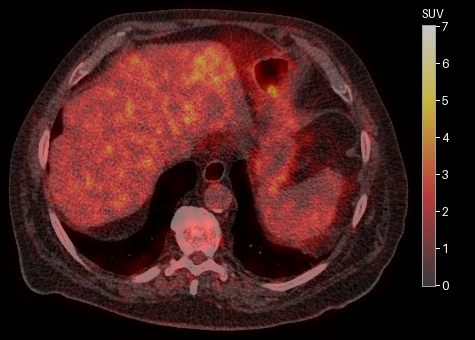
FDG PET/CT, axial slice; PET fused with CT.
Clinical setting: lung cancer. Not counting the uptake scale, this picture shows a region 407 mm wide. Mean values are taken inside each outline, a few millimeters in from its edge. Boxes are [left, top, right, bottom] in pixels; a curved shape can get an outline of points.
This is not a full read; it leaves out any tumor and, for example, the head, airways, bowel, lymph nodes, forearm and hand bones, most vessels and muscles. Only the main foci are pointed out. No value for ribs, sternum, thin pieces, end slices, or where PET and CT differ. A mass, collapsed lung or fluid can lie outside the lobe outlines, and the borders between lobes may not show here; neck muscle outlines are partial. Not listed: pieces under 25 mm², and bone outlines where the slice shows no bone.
Level of the lung bases and upper abdomen.
| Structure | Location | Uptake |
|---|---|---|
| liver | [48, 41, 250, 227] | mean SUV 2.3 |
| lower lobe of the left lung | outline 239,162 246,165 253,213 264,236 276,245 298,249 310,257 323,255 323,259 298,273 270,278 254,273 237,258 231,229 239,203 233,190 231,169 | mean SUV 0.3, well below the liver |
| lower lobe of the right lung | outline 185,162 192,163 195,168 193,185 173,205 169,228 153,261 128,267 134,271 130,273 112,268 107,270 91,261 71,241 64,226 97,242 118,243 136,235 147,226 162,175 and [53, 114, 61, 136] | mean SUV 0.2, well below the liver |
| spleen | [259, 168, 340, 241] | mean SUV 1.8, below the liver |
| stomach with its contents | [251, 55, 293, 185] | mean SUV 1.7; in or next to it: SUV up to 4.5 here |
| aorta | [204, 185, 232, 211] | mean SUV 1.3, below the liver |
| IVC | [162, 135, 193, 161] | mean SUV 1.6, below the liver |
| left paraspinal muscles | [201, 274, 255, 302] | mean SUV 0.7 |
| right paraspinal muscles | [136, 272, 189, 296] | mean SUV 1.0 |
| vertebrae (parts of two levels) | [177, 210, 218, 256] and [165, 257, 227, 281] and [190, 279, 196, 293] | mean SUV 2.0 |
| right ribs | [68, 63, 86, 84] and [39, 131, 49, 168] and outline 51,214 55,215 73,246 76,256 86,267 77,261 64,243 60,241 51,222 and [136, 266, 160, 281] | - |
| left ribs | [342, 88, 352, 101] and [361, 132, 369, 162] and [353, 195, 366, 227] and outline 322,265 324,267 306,281 284,290 273,290 262,285 290,282 | - |